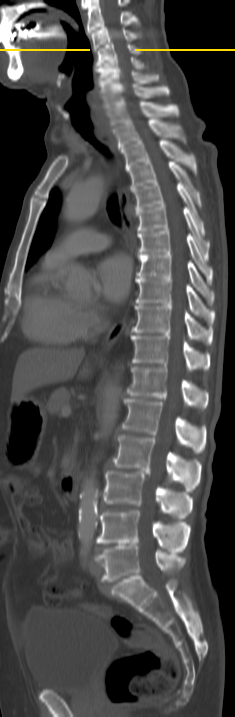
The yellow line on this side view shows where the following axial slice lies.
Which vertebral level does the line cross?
The line runs through the body of C4.
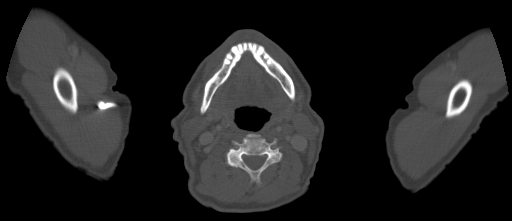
Axial CT, bone window.
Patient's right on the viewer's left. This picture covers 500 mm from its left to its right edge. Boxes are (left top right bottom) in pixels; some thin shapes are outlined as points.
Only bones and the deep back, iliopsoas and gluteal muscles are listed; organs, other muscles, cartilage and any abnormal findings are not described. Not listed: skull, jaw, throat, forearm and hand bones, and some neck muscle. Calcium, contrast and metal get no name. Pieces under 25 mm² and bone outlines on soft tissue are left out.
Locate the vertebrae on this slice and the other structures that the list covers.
[{"structure": "C4 vertebra", "location": "(228 138 282 183)"}, {"structure": "left humerus", "location": "(445 79 471 119)"}, {"structure": "right humerus", "location": "(53 67 78 114)"}]